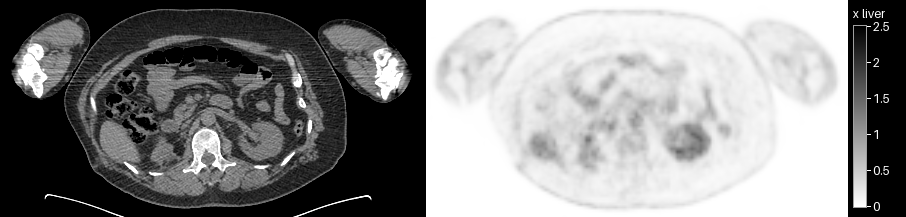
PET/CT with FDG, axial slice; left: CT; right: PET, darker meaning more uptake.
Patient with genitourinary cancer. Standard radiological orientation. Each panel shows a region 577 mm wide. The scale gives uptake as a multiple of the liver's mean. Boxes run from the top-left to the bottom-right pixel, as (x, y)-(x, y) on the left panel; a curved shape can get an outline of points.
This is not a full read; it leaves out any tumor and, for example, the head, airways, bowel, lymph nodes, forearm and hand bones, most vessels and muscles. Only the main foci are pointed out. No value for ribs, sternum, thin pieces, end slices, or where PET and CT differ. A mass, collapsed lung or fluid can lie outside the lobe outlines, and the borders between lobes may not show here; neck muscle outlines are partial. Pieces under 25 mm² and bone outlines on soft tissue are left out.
Abdominal level.
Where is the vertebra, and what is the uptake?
At (183, 128)-(235, 173); about 0.5 x liver.
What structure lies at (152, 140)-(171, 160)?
Right kidney.
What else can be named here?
Left psoas muscle: (224, 138)-(229, 151)
Left paraspinal muscles: (215, 166)-(262, 189); about 0.1 x liver
Right ribs: (92, 99)-(95, 109) and (124, 162)-(136, 172) and (149, 172)-(160, 174)
IVC: (182, 120)-(189, 127)
Left ribs: (294, 73)-(301, 86) and (299, 98)-(305, 106) and (308, 121)-(311, 132) and (282, 152)-(294, 165) and (255, 166)-(268, 168)
Left kidney: (236, 123)-(281, 160); about 1.2 x liver
Right psoas muscle: (184, 145)-(189, 158)
Right paraspinal muscles: (156, 172)-(206, 193); about 0.2 x liver
Left humerus: (376, 57)-(398, 98); about 0.2 x liver
Right humerus: (22, 53)-(46, 96); about 0.3 x liver
Aorta: (201, 112)-(214, 125); about 0.9 x liver
Liver: (100, 118)-(142, 163); mean uptake on this slice 0.7 times the whole liver's mean
Pancreas: (173, 104)-(193, 121); about 0.5 x liver